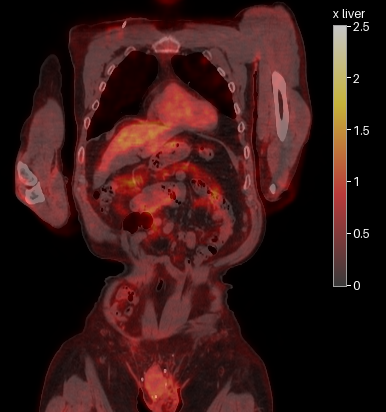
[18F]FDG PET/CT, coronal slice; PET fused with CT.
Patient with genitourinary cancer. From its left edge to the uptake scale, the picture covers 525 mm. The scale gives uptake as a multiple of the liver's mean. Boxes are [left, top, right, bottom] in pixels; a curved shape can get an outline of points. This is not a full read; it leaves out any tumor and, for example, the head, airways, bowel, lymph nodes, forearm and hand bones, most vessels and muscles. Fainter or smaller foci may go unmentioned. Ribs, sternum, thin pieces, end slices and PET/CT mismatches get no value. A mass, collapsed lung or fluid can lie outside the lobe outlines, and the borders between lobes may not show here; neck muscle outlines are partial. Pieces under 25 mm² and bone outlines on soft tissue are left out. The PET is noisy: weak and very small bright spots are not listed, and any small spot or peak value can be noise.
The plane lies in the front part of the trunk.
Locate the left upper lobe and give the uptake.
At [171, 54, 234, 116]; mean uptake 0.2 times the liver's.
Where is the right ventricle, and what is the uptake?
At [151, 82, 200, 131]; mean uptake 0.8 times the liver's.
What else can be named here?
Right ribs: [126, 47, 135, 53] and [108, 65, 114, 74] and [100, 82, 106, 90] and [92, 101, 98, 109] and [84, 117, 90, 128] and [79, 147, 83, 160]
Myocardium: [190, 100, 217, 129]
Left ventricle: [198, 107, 213, 125]; mean uptake 0.9 times the liver's
Right middle lobe: [88, 88, 145, 138]; mean uptake 0.1 times the liver's
Right upper lobe: [107, 54, 156, 88]; mean uptake 0.1 times the liver's
Right humerus: [18, 161, 37, 187]; mean uptake 0.3 times the liver's
Sternum: [154, 35, 178, 52]
Left humerus: [272, 70, 288, 141] and [270, 185, 274, 193]; mean uptake 0.4 times the liver's
Left ribs: [217, 67, 224, 75] and [228, 82, 234, 91] and [234, 104, 239, 113] and [237, 122, 243, 132] and [244, 145, 248, 157] and [244, 174, 250, 188]
Liver: [94, 125, 178, 187]; mean uptake on this slice 0.9 times the whole liver's mean
Stomach: [149, 141, 189, 171]; mean uptake 0.6 times the liver's